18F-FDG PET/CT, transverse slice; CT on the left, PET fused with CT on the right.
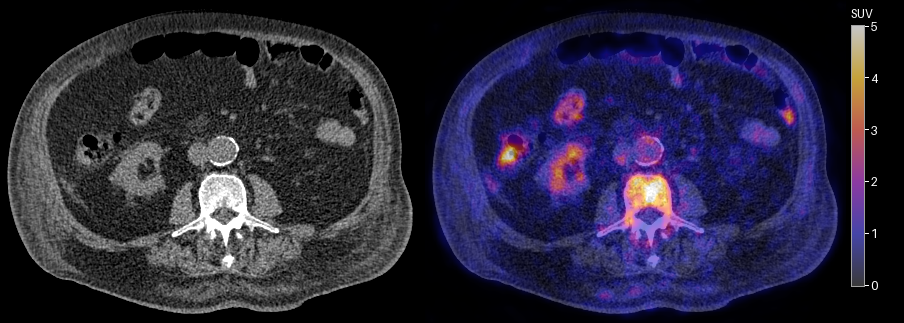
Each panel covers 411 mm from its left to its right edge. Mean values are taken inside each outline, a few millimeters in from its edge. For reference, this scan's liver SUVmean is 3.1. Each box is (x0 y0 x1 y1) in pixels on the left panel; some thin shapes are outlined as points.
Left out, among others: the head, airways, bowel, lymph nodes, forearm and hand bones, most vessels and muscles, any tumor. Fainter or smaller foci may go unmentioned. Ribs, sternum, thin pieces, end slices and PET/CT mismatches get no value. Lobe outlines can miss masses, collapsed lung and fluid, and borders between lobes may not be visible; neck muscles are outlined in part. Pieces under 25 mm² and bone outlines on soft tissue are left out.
Abdomen.
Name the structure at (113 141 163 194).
Right kidney, SUVmean about 2.4, below the liver.
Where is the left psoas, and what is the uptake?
At (250 177 278 217); SUVmean about 1.1.
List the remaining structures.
Left deep back muscles: (235 232 295 276); SUVmean about 0.7
Right psoas: (171 184 194 222); SUVmean about 0.9
Aorta: (208 135 238 165); SUVmean about 1.8, below the liver
Vertebrae (parts of two levels): outline 211,174 238,178 243,183 247,213 278,231 260,225 250,228 242,222 240,227 227,232 226,245 222,232 218,228 207,230 206,225 173,236 173,232 201,216 199,187 and (224 257 232 262); SUVmean about 4.0
Right deep back muscles: (151 235 220 276); SUVmean about 0.7
Inferior vena cava: (188 143 209 165); SUVmean about 1.6, below the liver
Further areas of uptake in the abdomen or pelvis: (79 150 88 158); peak over SUV 5, where the scale ends.